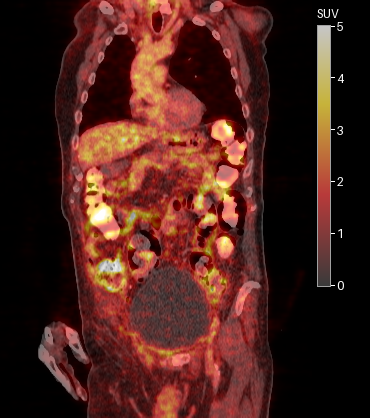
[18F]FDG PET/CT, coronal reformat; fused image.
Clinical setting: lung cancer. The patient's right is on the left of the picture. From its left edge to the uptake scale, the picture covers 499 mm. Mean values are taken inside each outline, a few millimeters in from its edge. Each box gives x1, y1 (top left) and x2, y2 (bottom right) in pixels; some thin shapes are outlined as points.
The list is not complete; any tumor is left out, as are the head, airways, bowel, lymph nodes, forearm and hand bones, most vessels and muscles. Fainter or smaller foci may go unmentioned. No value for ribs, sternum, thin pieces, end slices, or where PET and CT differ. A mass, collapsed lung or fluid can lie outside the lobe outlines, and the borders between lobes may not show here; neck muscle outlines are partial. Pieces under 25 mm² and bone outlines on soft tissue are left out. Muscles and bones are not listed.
The plane lies in the front part of the trunk.
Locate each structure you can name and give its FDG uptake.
Liver, x1=77 y1=122 x2=161 y2=170, SUVmean 2.7. Left lower lobe: x1=232 y1=118 x2=245 y2=128. Right middle lobe, x1=80 y1=88 x2=130 y2=130, SUVmean 0.5. Left upper lobe, x1=171 y1=22 x2=242 y2=123, SUVmean 0.5. Right upper lobe x1=91 y1=36 x2=133 y2=91: SUVmean 0.5. The pancreas is at x1=141 y1=152 x2=161 y2=164. The stomach is at x1=154 y1=131 x2=207 y2=151 and x1=102 y1=161 x2=126 y2=177, SUVmean 1.9. Myocardium, outline 177,86 189,88 203,103 201,121 192,128 183,128 182,130 180,128 172,128 159,108 167,107 173,121 181,126 187,126 196,119 197,105 191,96 187,93 165,95 171,88 176,88, SUVmean 1.2. The right atrium is at x1=127 y1=92 x2=145 y2=117, SUVmean 1.8. The left ventricle is at x1=160 y1=94 x2=196 y2=125, SUVmean 1.6. Right ventricle, x1=143 y1=105 x2=172 y2=130, SUVmean 2.1. Aorta, x1=130 y1=41 x2=172 y2=102, SUVmean 2.6. Left iliac artery: x1=196 y1=281 x2=202 y2=293. The left external iliac artery is at x1=214 y1=315 x2=218 y2=323. The left femoral artery is at x1=214 y1=366 x2=218 y2=372. The left external iliac or femoral vein is at x1=204 y1=321 x2=215 y2=366, SUVmean 2.1. Left iliac vein, x1=187 y1=294 x2=199 y2=305, SUVmean 0.7. Pulmonary artery x1=150 y1=66 x2=166 y2=83: SUVmean 2.7.
A focus of increased uptake lies in the lower chest or upper abdomen, left of the midline, at x1=224 y1=126 x2=229 y2=132; peak SUV 4.7 in this picture.
There is also increased uptake at x1=98 y1=259 x2=121 y2=271, x1=91 y1=208 x2=108 y2=222, x1=128 y1=212 x2=134 y2=220, x1=214 y1=182 x2=217 y2=185, x1=199 y1=197 x2=201 y2=200 and x1=221 y1=184 x2=224 y2=185 (highest among them: peak above SUV 5, the top of the scale), outside the named organs.